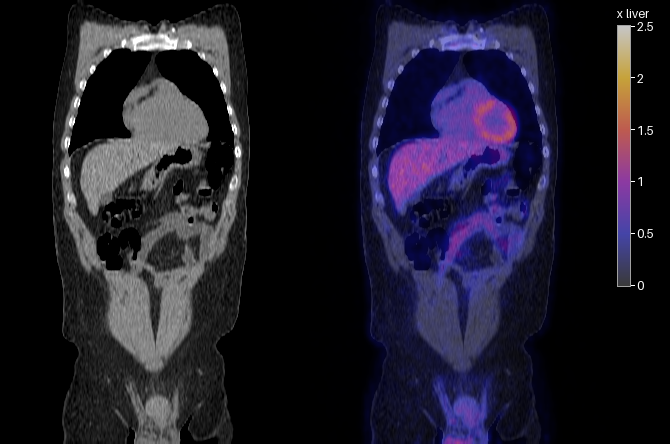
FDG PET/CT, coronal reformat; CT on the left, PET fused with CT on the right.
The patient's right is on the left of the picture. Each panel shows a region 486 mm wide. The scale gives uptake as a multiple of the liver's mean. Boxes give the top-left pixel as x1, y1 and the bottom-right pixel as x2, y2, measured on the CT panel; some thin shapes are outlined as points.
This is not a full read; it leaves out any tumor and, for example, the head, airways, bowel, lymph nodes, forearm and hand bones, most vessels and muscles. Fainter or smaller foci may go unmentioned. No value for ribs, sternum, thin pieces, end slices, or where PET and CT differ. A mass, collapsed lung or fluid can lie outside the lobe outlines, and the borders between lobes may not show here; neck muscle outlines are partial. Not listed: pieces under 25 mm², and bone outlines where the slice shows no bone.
The plane lies in the front part of the trunk.
Gallbladder at x1=100 y1=194 x2=112 y2=205. Liver x1=80 y1=138 x2=176 y2=215: mean uptake on this slice 0.9 times the whole liver's mean. Middle lobe of the right lung, x1=70 y1=91 x2=129 y2=152, about 0.2 x liver. Upper lobe of the left lung x1=157 y1=50 x2=233 y2=146: about 0.2 x liver. Upper lobe of the right lung x1=84 y1=50 x2=149 y2=96: about 0.2 x liver. Stomach with its contents x1=141 y1=147 x2=202 y2=190: about 0.6 x liver. Heart muscle, outline 179,100 192,100 193,103 198,103 200,108 203,109 209,125 209,130 203,140 196,140 195,143 188,143 187,140 177,140 174,134 167,130 165,124 166,113 173,103 178,103, about 1.2 x liver. Right atrium x1=122 y1=88 x2=141 y2=127: about 0.6 x liver. The left ventricle is at x1=175 y1=106 x2=203 y2=137, about 0.8 x liver. Right ventricle, x1=135 y1=81 x2=184 y2=140, about 0.7 x liver. Sternum at x1=134 y1=34 x2=176 y2=49. Right ribs at x1=104 y1=50 x2=110 y2=55 and x1=90 y1=66 x2=94 y2=74 and x1=80 y1=81 x2=85 y2=90 and x1=74 y1=97 x2=79 y2=105 and x1=70 y1=119 x2=74 y2=127 and x1=65 y1=138 x2=69 y2=146 and x1=64 y1=169 x2=68 y2=177. The left ribs are at x1=199 y1=53 x2=204 y2=58 and x1=213 y1=69 x2=217 y2=74 and x1=220 y1=81 x2=225 y2=93 and x1=227 y1=106 x2=230 y2=115 and x1=231 y1=125 x2=236 y2=133 and x1=235 y1=147 x2=239 y2=155 and x1=230 y1=175 x2=236 y2=187.